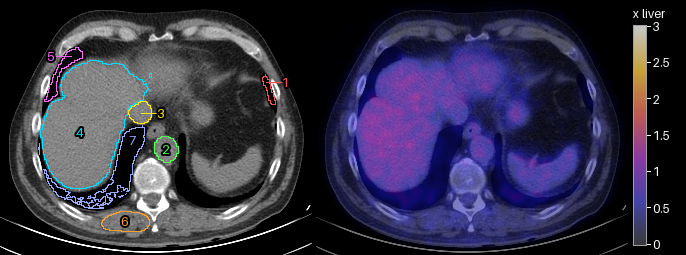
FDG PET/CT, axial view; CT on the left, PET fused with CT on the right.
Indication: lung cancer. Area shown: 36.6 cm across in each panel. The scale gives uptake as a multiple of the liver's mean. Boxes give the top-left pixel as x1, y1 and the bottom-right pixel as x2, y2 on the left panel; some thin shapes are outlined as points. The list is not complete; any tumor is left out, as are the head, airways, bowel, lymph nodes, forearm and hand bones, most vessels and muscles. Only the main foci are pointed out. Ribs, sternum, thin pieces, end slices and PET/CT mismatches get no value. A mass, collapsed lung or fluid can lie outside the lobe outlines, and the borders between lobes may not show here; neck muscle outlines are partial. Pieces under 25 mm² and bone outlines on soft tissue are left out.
Level of the lung bases and upper abdomen.
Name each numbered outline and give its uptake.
1: left upper lobe
2: aorta, mean uptake 0.8 times the liver's
3: inferior vena cava, mean uptake 0.7 times the liver's
4: liver, mean uptake on this slice 0.9 times the whole liver's mean
5: right middle lobe
6: right deep back muscles, mean uptake 0.5 times the liver's
7: right lower lobe, mean uptake 0.4 times the liver's
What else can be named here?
Left lower lobe: outline 180,136 184,140 185,175 195,190 201,194 195,195 186,189 181,193 178,190 176,173 180,167
Spleen: x1=192 y1=146 x2=261 y2=190; mean uptake 0.7 times the liver's
Stomach: x1=193 y1=104 x2=212 y2=124
Right ventricle: x1=148 y1=63 x2=187 y2=94
Left deep back muscles: x1=159 y1=209 x2=209 y2=232; mean uptake 0.4 times the liver's
Vertebrae (parts of three levels): x1=134 y1=159 x2=167 y2=204 and x1=138 y1=199 x2=144 y2=204 and x1=137 y1=203 x2=168 y2=219 and x1=152 y1=226 x2=156 y2=231
Right ribs: x1=60 y1=45 x2=68 y2=53 and x1=41 y1=76 x2=49 y2=96 and x1=32 y1=114 x2=39 y2=132 and x1=33 y1=155 x2=41 y2=176 and x1=130 y1=193 x2=136 y2=199 and x1=59 y1=203 x2=90 y2=219
Left ribs: x1=252 y1=48 x2=259 y2=57 and x1=271 y1=80 x2=279 y2=99 and x1=277 y1=119 x2=283 y2=136 and x1=269 y1=160 x2=280 y2=179 and x1=168 y1=191 x2=174 y2=198 and x1=217 y1=205 x2=247 y2=218